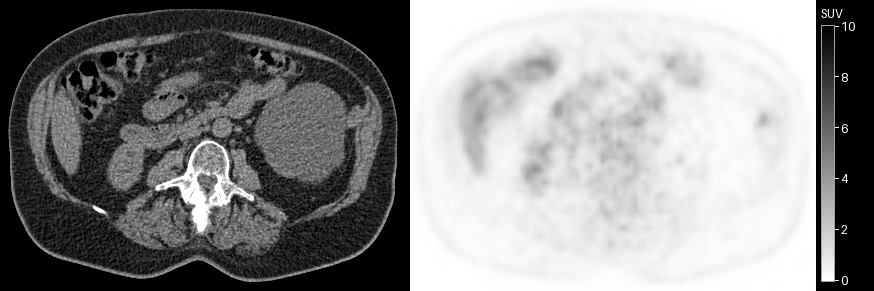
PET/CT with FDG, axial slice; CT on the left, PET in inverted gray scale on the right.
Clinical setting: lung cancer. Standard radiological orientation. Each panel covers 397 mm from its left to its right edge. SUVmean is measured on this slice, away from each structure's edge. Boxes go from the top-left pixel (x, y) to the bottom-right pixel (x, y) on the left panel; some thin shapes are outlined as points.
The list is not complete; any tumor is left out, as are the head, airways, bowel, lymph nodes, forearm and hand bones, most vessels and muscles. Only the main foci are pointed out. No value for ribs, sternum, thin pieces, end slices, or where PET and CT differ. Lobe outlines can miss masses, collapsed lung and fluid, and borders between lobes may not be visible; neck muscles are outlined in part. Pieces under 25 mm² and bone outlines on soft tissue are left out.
Abdomen.
Anatomy and uptake:
- Left kidney: (267, 146) to (301, 176)
- Right kidney: (108, 143) to (143, 190); SUVmean 2.7
- Liver: (51, 91) to (81, 173); SUVmean 2.7
- Stomach: (208, 49) to (215, 55)
- Aorta: (211, 117) to (232, 136); SUVmean 2.4
- Inferior vena cava: (181, 130) to (200, 138)
- Left deep back muscles: (211, 202) to (273, 250); SUVmean 0.9
- Right deep back muscles: (122, 193) to (190, 244); SUVmean 0.8
- Left psoas: (233, 150) to (258, 189); SUVmean 1.1
- Right psoas: (147, 150) to (183, 184); SUVmean 1.3
- Vertebrae (parts of two levels): outline (206, 140) (223, 147) (229, 179) (252, 199) (234, 193) (224, 203) (214, 188) (217, 184) (214, 173) (199, 172) (196, 175) (198, 186) (190, 192) (186, 202) (177, 185) (156, 188) (182, 176) (195, 147) and (190, 190) to (204, 229) and (210, 193) to (221, 204); SUVmean 2.0
- Right rib: (93, 205) to (104, 212)